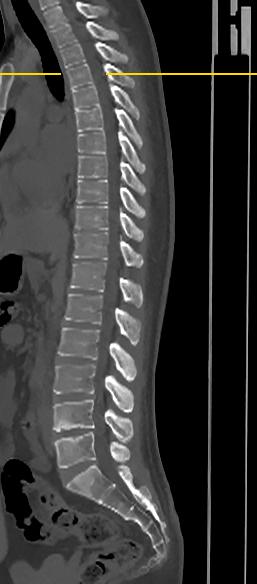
The yellow line on this side view shows where the following axial slice lies.
Level: T4.
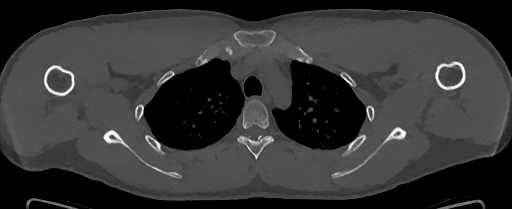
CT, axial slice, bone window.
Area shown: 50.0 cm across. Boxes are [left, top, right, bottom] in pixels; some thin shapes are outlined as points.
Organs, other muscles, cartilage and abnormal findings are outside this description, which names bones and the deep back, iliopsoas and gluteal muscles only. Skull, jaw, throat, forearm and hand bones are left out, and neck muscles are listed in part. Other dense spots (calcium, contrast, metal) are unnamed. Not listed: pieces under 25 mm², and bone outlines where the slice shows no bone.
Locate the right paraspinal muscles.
At [218, 144, 251, 178].
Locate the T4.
At [241, 101, 271, 128] and [238, 137, 272, 160].
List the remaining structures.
Right rib 1: [195, 48, 213, 66]
Left scapula: outline 398,127 406,134 400,142 385,143 360,168 346,176 337,179 333,177 336,172 346,172 363,163
Left paraspinal muscles: [261, 146, 293, 175]
Right rib 2: [157, 72, 173, 85]
Left rib 3: [366, 106, 373, 121]
Left rib 2: [341, 72, 356, 86]
Right humerus: [43, 65, 74, 96]
Right clavicle: [227, 46, 232, 53]
Right scapula: outline 110,131 119,135 126,145 150,166 164,172 175,172 180,177 176,179 150,168 125,146 110,146 104,139 104,135
Left rib 4: [341, 135, 365, 155]
Left humerus: [436, 61, 466, 90]
Sternum: [231, 30, 277, 49]
Left rib 1: [291, 47, 313, 63]
Right rib 4: [146, 135, 165, 154]
Right rib 3: [135, 106, 143, 120]